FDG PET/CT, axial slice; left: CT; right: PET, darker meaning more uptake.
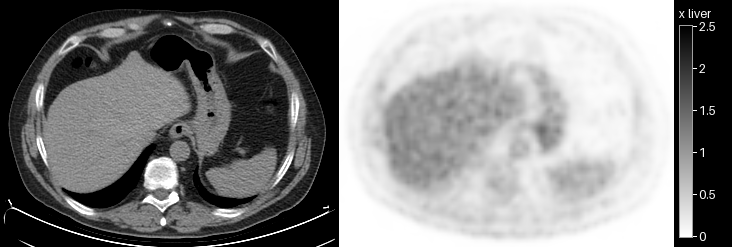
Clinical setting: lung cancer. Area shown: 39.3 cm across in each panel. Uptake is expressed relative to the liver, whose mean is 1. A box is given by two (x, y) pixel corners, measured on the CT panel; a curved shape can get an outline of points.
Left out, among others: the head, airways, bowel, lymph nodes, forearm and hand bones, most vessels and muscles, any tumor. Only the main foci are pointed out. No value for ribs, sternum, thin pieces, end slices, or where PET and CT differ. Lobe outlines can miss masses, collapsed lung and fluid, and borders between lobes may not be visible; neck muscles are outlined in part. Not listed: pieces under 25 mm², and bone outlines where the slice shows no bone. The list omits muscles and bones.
Lower chest and upper abdomen.
The liver is at (44, 51)-(191, 192), here 1.0 times the whole liver's mean. Left lower lobe at outline (195, 170) (199, 182) (209, 193) (236, 200) (251, 199) (233, 206) (220, 206) (209, 202) (195, 187). Right lower lobe, outline (152, 145) (137, 182) (114, 204) (87, 205) (76, 200) (69, 192) (87, 194) (109, 187) (123, 177) (139, 156), mean uptake 0.4 times the liver's. The spleen is at (206, 147)-(276, 196), mean uptake 0.7 times the liver's. The stomach is at (151, 34)-(230, 154), mean uptake 0.6 times the liver's. The aorta is at (170, 141)-(189, 161), mean uptake 0.7 times the liver's. The inferior vena cava is at (139, 129)-(156, 144). Portal and splenic vein at (236, 147)-(246, 155).